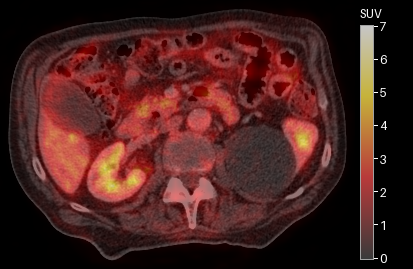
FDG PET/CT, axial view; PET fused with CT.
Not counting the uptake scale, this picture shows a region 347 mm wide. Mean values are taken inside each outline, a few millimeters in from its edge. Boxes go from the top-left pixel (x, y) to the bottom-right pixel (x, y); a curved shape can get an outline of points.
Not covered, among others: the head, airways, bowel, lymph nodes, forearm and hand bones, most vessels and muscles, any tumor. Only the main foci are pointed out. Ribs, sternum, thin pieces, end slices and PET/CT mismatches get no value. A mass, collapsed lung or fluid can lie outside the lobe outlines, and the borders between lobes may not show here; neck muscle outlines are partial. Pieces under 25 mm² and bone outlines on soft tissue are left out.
Abdominal level.
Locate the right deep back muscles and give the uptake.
At (122, 200) to (183, 232); SUVmean about 0.9.
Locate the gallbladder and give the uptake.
At (44, 78) to (100, 134); SUVmean about 1.2.
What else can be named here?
Inferior vena cava: (159, 116) to (180, 131)
Left psoas: (218, 150) to (225, 174)
Vertebrae (parts of two levels): (164, 178) to (180, 202) and (199, 178) to (215, 197) and (173, 186) to (208, 228); SUVmean about 1.6
Right ribs: (33, 158) to (44, 180) and (72, 203) to (89, 211)
Right kidney: (87, 143) to (145, 202); SUVmean about 3.5
Aorta: (187, 109) to (211, 129); SUVmean about 2.1
Left kidney: (281, 118) to (317, 166); SUVmean about 3.4
Right psoas: (153, 156) to (161, 179)
Left ribs: (319, 100) to (326, 109) and (323, 144) to (329, 166) and (286, 187) to (302, 199)
Left deep back muscles: (201, 192) to (258, 231); SUVmean about 1.0
Pancreas: (139, 95) to (175, 117); SUVmean about 2.9
Liver: (38, 109) to (89, 192) and (42, 75) to (52, 86); SUVmean about 2.8
On PET there is increased uptake at (298, 135) to (306, 145), in or next to the left kidney (peak SUV 5.2 in this picture). On PET there is increased uptake at (101, 164) to (110, 174), (106, 180) to (116, 190) and (128, 177) to (136, 184), in or next to the right kidney (brightest of these: peak SUV 5.6 in this picture).